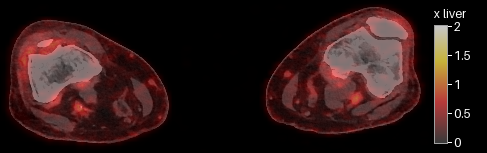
FDG PET/CT, axial slice; PET fused with CT.
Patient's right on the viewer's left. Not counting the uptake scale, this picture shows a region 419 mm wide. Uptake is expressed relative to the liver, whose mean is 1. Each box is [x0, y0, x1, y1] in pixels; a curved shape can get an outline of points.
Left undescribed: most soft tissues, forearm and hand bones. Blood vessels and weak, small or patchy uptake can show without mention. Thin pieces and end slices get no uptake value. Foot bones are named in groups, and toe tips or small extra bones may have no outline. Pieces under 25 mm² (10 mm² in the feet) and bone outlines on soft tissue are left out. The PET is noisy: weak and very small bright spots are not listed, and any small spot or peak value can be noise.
At or near the knees.
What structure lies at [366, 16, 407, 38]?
Left patella, mean uptake 0.2 times the liver's.
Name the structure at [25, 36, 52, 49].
Right patella.
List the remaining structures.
Right femur: [28, 44, 101, 103]; mean uptake 0.1 times the liver's
Left femur: [323, 27, 402, 97]; mean uptake 0.1 times the liver's